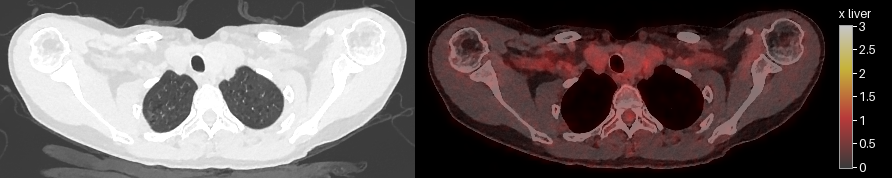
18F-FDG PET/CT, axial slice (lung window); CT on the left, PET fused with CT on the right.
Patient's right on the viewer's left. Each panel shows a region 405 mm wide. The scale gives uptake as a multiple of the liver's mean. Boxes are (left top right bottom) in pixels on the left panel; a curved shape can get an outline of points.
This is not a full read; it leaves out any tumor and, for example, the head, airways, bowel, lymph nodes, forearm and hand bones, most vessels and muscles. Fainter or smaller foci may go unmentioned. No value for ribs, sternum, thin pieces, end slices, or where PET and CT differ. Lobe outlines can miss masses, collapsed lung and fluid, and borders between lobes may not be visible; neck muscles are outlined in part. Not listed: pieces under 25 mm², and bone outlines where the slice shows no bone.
The slice passes through the thoracic inlet.
[{"structure": "left upper lobe", "location": "(219 66 284 129)", "uptake": "mean uptake 0.1 times the liver's"}, {"structure": "right upper lobe", "location": "(141 71 197 133)", "uptake": "mean uptake 0.1 times the liver's"}, {"structure": "left thyroid lobe", "location": "(204 49 218 70)", "uptake": "mean uptake 0.5 times the liver's"}, {"structure": "right thyroid lobe", "location": "(186 48 203 59)"}, {"structure": "left deep back muscles", "location": "(215 132 240 152)", "uptake": "mean uptake 0.3 times the liver's"}, {"structure": "right deep back muscles", "location": "(181 130 208 152)", "uptake": "mean uptake 0.3 times the liver's"}, {"structure": "left clavicle", "location": "(255 31 280 42)"}, {"structure": "right clavicle", "location": "(136 31 165 42)"}, {"structure": "left humerus", "location": "(342 18 384 65)", "uptake": "mean uptake 0.2 times the liver's"}, {"structure": "right humerus", "location": "(30 28 68 73)", "uptake": "mean uptake 0.2 times the liver's"}, {"structure": "left scapula", "location": "outline 344,52 360,63 363,70 347,77 344,90 324,112 315,133 292,142 296,129 311,120 332,94 335,82 332,66", "uptake": "mean uptake 0.3 times the liver's"}, {"structure": "right scapula", "location": "outline 66,60 71,61 76,71 83,99 107,123 128,135 131,142 116,140 66,83 52,79 50,74", "uptake": "mean uptake 0.3 times the liver's"}, {"structure": "vertebrae (parts of two levels)", "location": "(193 86 221 106) and (183 107 235 139)"}, {"structure": "right ribs", "location": "(145 78 157 86) and (132 104 140 118) and outline 193,109 192,118 184,124 177,134 169,135 164,140 157,141 148,140 143,135 145,133 157,133 160,135 161,133 171,132 188,118"}, {"structure": "left ribs", "location": "(257 69 271 77) and (283 85 293 101) and (224 107 242 127) and (280 113 294 131)"}]